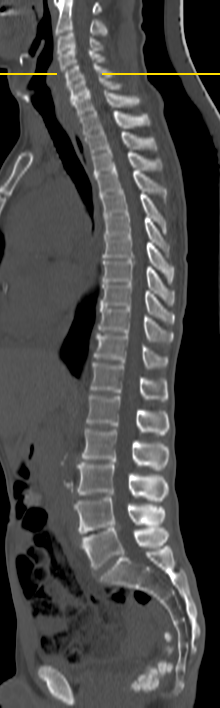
The yellow line on this side view shows where the following axial slice lies.
Level: C5.
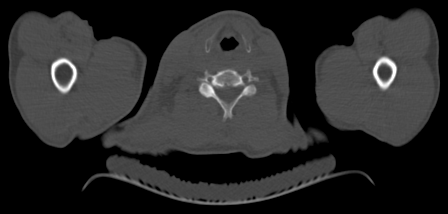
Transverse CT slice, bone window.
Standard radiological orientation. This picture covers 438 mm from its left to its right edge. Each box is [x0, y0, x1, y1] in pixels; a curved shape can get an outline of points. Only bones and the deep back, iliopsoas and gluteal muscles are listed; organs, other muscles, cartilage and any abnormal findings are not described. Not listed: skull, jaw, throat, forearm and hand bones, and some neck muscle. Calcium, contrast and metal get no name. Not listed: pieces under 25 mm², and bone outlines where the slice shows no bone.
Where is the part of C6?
At [200, 83, 212, 90] and [245, 86, 255, 91].
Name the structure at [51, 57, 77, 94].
Right humerus.
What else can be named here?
Left humerus: [372, 56, 396, 90]
C5 vertebra: [197, 69, 258, 87] and outline 199,86 203,91 215,92 216,96 227,104 232,103 243,89 248,92 255,91 255,93 240,97 232,107 232,117 225,119 222,106 213,97 203,96 199,91